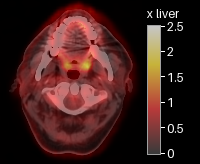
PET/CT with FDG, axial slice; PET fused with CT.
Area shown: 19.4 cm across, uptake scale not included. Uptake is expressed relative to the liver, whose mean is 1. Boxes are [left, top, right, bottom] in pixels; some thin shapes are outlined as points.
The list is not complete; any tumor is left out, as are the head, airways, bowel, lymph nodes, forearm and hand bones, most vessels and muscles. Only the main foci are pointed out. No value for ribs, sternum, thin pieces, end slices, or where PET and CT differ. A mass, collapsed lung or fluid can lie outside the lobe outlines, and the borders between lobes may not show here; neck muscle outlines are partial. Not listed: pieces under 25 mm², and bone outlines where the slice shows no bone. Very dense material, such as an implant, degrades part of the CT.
Level of the upper cervical spine.
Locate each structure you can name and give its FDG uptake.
The cervical vertebrae (parts of two levels) are at outline 63,82 67,83 68,87 61,102 69,110 77,110 86,105 81,93 83,84 95,90 94,96 97,96 100,91 104,91 106,96 86,105 82,112 67,113 42,92 45,88 52,88 49,93 54,95 55,87 and [71, 84, 78, 93], mean uptake 0.6 times the liver's.
Focal uptake at the level of the upper neck, left of the midline, in front of the spine, at [82, 60, 89, 68]: peak uptake 1.8 times the liver's mean. A focus of increased uptake lies at the level of the upper neck, near the midline, in front of the spine, at [65, 63, 69, 67]; peak uptake 1.5 times the liver's mean.